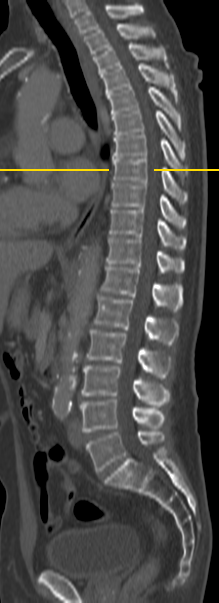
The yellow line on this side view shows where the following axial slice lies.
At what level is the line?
The slice is at T8.
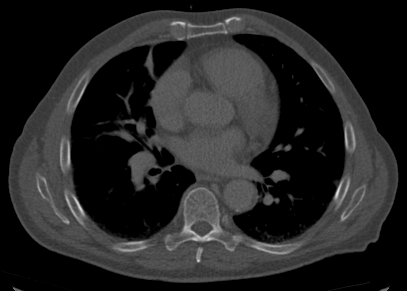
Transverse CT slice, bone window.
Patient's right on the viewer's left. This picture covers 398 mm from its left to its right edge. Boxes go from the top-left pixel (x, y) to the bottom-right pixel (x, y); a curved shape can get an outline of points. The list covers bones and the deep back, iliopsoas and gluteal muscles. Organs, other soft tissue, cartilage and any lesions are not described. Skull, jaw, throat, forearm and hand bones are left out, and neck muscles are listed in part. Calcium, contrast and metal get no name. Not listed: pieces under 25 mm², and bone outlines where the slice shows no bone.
Anatomy:
Part of T7: (196, 247) to (202, 261)
T8: (165, 188) to (236, 250)
Left rib 5: (313, 63) to (335, 93)
Left rib 6: (345, 122) to (355, 153)
Left rib 7: (334, 177) to (349, 209)
Left rib 8: outline (235, 233) (269, 245) (301, 244) (285, 253) (266, 252) (248, 246) (244, 242) (238, 242) and (222, 216) to (228, 226)
Right rib 5: outline (86, 73) (88, 76) (87, 82) (75, 109) (66, 112) (69, 97)
Right rib 6: (60, 139) to (70, 173)
Right rib 7: outline (65, 191) (68, 191) (72, 196) (75, 197) (78, 200) (79, 206) (81, 207) (82, 212) (84, 213) (85, 216) (84, 226) (87, 229) (80, 223) (79, 220) (72, 213) (71, 208) (69, 207) (68, 202) (66, 201)
Right rib 8: (114, 240) to (148, 250)
Sternum: (186, 23) to (227, 37)
Left scapula: outline (362, 185) (365, 186) (362, 199) (348, 216) (341, 221) (341, 215) (348, 206) (353, 193)
Right scapula: outline (37, 174) (45, 179) (54, 206) (68, 220) (68, 223) (55, 213) (50, 203) (39, 192) (36, 183)
Left paraspinal muscles: (205, 244) to (253, 266)
Right paraspinal muscles: (149, 244) to (195, 266)